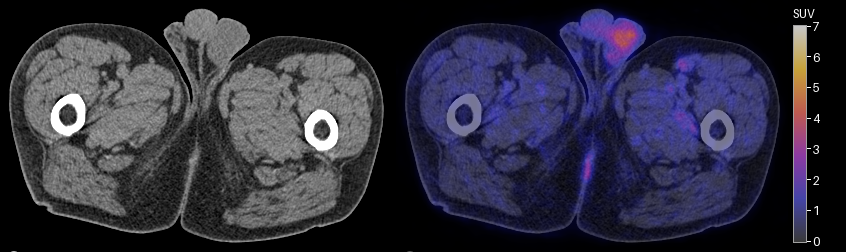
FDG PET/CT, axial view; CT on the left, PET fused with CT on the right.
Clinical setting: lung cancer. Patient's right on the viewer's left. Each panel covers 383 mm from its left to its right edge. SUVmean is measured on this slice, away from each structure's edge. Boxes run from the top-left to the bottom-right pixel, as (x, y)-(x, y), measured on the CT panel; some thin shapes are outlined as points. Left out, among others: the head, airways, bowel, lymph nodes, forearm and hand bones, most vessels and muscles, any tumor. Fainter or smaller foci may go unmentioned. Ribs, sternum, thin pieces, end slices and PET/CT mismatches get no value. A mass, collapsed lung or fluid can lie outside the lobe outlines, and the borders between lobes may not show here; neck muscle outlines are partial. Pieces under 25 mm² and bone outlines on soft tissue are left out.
Level of the upper thighs, below the pelvic bones.
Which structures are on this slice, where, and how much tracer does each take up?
| Structure | Location | Uptake |
|---|---|---|
| left gluteus maximus | (235, 166)-(336, 222) | SUVmean 0.5 |
| right gluteus maximus | (46, 149)-(114, 207) | SUVmean 0.6 |
| left femur | (305, 109)-(337, 150) | SUVmean 0.6 |
| right femur | (50, 93)-(84, 135) | SUVmean 0.6 |